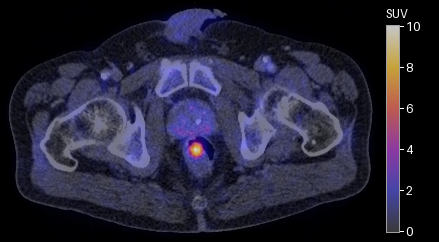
18F-FDG PET/CT, axial view; fused image.
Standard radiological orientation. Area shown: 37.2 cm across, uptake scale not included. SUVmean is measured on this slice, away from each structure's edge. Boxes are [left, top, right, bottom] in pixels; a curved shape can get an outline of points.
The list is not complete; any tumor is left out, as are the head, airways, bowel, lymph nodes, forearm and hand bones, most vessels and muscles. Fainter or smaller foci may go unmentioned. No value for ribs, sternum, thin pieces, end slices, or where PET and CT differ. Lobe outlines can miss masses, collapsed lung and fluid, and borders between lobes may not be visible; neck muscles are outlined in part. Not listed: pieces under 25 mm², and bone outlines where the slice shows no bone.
Pelvic level.
On this slice:
- Right femoral artery: [101, 69, 109, 77]
- Left femoral vein: [255, 61, 263, 68]
- Right femoral vein: [112, 69, 122, 79]
- Left gluteus maximus: [219, 152, 351, 216]; SUVmean about 0.5
- Right gluteus maximus: [36, 169, 180, 220]; SUVmean about 0.5
- Left iliopsoas: [278, 66, 311, 93]; SUVmean about 0.8
- Right iliopsoas: [72, 78, 100, 100]; SUVmean about 0.7
- Left ischium: [238, 112, 275, 159]; SUVmean about 1.1
- Left pubic bone: [190, 61, 220, 94]; SUVmean about 1.5
- Right acetabulum and ischium: [109, 106, 149, 167]; SUVmean about 1.2
- Right pubic bone: [155, 60, 186, 96]; SUVmean about 1.7
- Coccyx or lowest sacrum: [193, 195, 203, 208]
- Left femur: [272, 89, 342, 155] and [259, 88, 275, 112]; SUVmean about 0.4
- Right femur: [40, 96, 126, 170]; SUVmean about 0.4
Further areas of uptake in the abdomen or pelvis: [189, 142, 202, 157]; peak over SUV 10, where the scale ends.